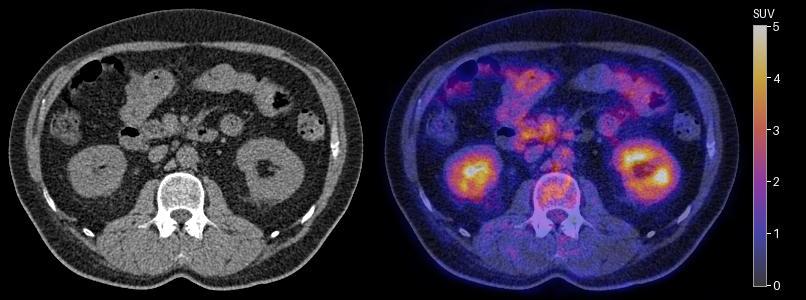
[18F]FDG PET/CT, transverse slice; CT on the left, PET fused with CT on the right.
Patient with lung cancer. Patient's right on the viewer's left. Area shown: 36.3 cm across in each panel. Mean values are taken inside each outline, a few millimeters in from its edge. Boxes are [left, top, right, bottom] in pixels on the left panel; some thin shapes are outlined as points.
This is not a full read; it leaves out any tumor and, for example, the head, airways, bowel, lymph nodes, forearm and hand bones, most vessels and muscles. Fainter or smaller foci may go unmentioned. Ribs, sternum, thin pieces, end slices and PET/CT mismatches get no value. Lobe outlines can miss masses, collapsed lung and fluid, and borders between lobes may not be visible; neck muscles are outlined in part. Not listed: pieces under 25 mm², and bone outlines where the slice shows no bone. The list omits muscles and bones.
The slice passes through the abdomen.
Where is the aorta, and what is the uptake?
At [176, 145, 196, 166]; mean SUV 2.0.
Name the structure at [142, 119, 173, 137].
Pancreas, mean SUV 2.7.
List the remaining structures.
IVC: [148, 145, 167, 161]; mean SUV 1.4
Left kidney: [236, 138, 303, 198]; mean SUV 3.2
Right kidney: [68, 145, 126, 197]; mean SUV 2.8
Increased uptake in or close to the left kidney lies at [250, 153, 269, 163] and [279, 170, 290, 182]; brightest of these: peak above the display maximum of SUV 5. Increased uptake in or close to the right kidney lies at [89, 165, 108, 176]; peak above the display maximum of SUV 5.